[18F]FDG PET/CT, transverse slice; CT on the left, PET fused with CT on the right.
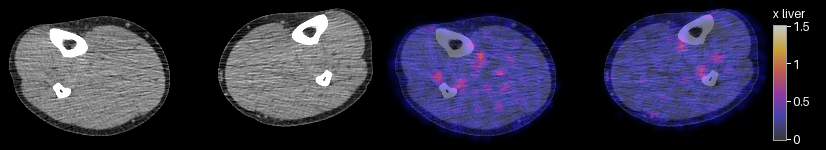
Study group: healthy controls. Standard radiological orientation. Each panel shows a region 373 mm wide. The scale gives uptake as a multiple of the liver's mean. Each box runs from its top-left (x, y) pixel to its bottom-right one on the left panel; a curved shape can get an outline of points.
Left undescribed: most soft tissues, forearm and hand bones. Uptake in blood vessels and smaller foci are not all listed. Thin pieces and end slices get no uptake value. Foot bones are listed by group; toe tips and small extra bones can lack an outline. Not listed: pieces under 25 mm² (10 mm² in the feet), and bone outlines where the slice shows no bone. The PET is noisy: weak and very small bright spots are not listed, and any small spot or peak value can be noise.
The slice passes through the lower legs.
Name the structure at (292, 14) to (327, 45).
Left tibia, mean uptake 0.1 times the liver's.
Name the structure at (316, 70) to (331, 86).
Left fibula.
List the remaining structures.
Right tibia: (49, 28) to (87, 57); mean uptake 0.1 times the liver's
Right fibula: (53, 83) to (70, 98)